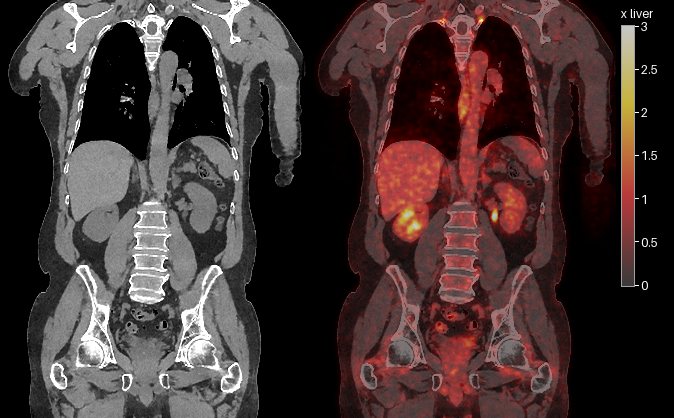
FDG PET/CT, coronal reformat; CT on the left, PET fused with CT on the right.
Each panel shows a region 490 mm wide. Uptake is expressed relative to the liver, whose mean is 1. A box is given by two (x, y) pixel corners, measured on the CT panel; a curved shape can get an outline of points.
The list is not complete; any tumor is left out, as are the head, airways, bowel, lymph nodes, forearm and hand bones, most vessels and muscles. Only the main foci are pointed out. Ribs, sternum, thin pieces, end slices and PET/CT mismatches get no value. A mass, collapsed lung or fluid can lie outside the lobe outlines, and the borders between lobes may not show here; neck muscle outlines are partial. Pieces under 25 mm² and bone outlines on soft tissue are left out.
The plane lies in the middle of the trunk.
Anatomy and uptake:
- Left adrenal: (172, 170)-(179, 187)
- Left kidney: (184, 183)-(215, 231); about 1.1 x liver
- Right kidney: (82, 204)-(117, 242); about 1.7 x liver
- Liver: (67, 140)-(132, 219); here 1.0 times the whole liver's mean
- Lower lobe of the left lung: (167, 84)-(229, 147); about 0.2 x liver
- Lower lobe of the right lung: (73, 63)-(150, 157); about 0.2 x liver
- Upper lobe of the left lung: (163, 15)-(221, 102); about 0.2 x liver
- Upper lobe of the right lung: (90, 21)-(144, 74); about 0.2 x liver
- Pancreas: (183, 161)-(196, 172); about 0.5 x liver
- Spleen: (192, 135)-(232, 175); about 0.7 x liver
- Aorta: (149, 101)-(168, 192) and (159, 51)-(177, 93); about 0.9 x liver
- Portal or splenic vein: (179, 166)-(183, 169)
- Left paraspinal muscles: (156, 0)-(169, 12)
- Right paraspinal muscles: (129, 0)-(144, 18); about 0.4 x liver
- Left gluteus maximus: (218, 404)-(234, 417) and (241, 337)-(244, 349); about 0.2 x liver
- Right gluteus maximus: (45, 320)-(52, 348) and (56, 405)-(70, 417)
- Left gluteus medius: (211, 277)-(241, 358); about 0.2 x liver
- Right gluteus medius: (49, 274)-(83, 361); about 0.2 x liver
- Left gluteus minimus: outline (206, 303) (211, 305) (212, 321) (223, 344) (223, 353) (220, 353) (213, 339) (206, 331) (206, 325) (202, 317) (203, 307); about 0.3 x liver
- Right gluteus minimus: outline (86, 303) (90, 309) (89, 322) (74, 349) (65, 357); about 0.3 x liver
- Left iliopsoas muscle: (169, 212)-(200, 306); about 0.2 x liver
- Right psoas muscle: (106, 210)-(133, 282); about 0.2 x liver
- Right iliopsoas muscle: outline (95, 275) (97, 275) (100, 282) (108, 292) (108, 296) (104, 299) (100, 297) (100, 284) (98, 283) (98, 280) (95, 278)
- Left iliac bone and acetabulum: outline (211, 265) (218, 265) (222, 273) (216, 278) (202, 309) (203, 326) (210, 334) (210, 338) (208, 342) (194, 343) (187, 350) (189, 361) (192, 364) (192, 366) (188, 366) (182, 361) (177, 362) (175, 359) (181, 335) (184, 331) (181, 314) (184, 310) (194, 307) (199, 301) (203, 292) (202, 283) (204, 277); about 0.3 x liver
- Left ischiopubic ramus: (158, 370)-(168, 388); about 0.2 x liver
- Right iliac bone and acetabulum: outline (81, 264) (86, 265) (89, 274) (94, 280) (96, 285) (94, 297) (96, 301) (106, 305) (108, 308) (106, 334) (110, 340) (115, 362) (109, 361) (104, 366) (100, 366) (103, 357) (99, 348) (92, 343) (82, 342) (81, 339) (82, 334) (88, 327) (90, 313) (92, 312) (85, 284) (75, 271) (76, 265); about 0.3 x liver
- Right ischiopubic ramus: (122, 373)-(132, 389); about 0.2 x liver
- Sacrum: (131, 295)-(159, 302)
- Left femur: (188, 340)-(241, 392); about 0.1 x liver
- Right femur: (74, 340)-(103, 368) and (49, 363)-(66, 388); about 0.1 x liver
- Left scapula: outline (231, 0) (248, 0) (248, 4) (242, 5) (234, 14) (231, 30) (234, 35) (240, 36) (240, 39) (232, 43) (230, 42) (230, 26) (218, 14) (226, 14) (230, 10) and (207, 10)-(216, 14) and (198, 6)-(205, 9); about 0.3 x liver
- Right scapula: outline (64, 3) (74, 3) (75, 9) (82, 18) (100, 14) (105, 10) (105, 12) (95, 17) (89, 17) (78, 26) (75, 31) (74, 50) (67, 47) (67, 43) (74, 37) (76, 21) (66, 9) (62, 8); about 0.4 x liver
- Vertebrae (parts of 10 levels): (147, 3)-(154, 12) and (164, 4)-(173, 13) and (141, 14)-(164, 22) and (136, 21)-(163, 38) and (144, 40)-(160, 53) and (146, 54)-(157, 64) and (144, 201)-(157, 203) and (134, 210)-(166, 227) and (134, 232)-(169, 249) and (133, 254)-(166, 271) and (129, 273)-(168, 292); about 0.7 x liver
- Right ribs: (120, 19)-(134, 25) and (98, 24)-(111, 38) and (140, 36)-(141, 42) and (88, 46)-(96, 60) and (83, 66)-(89, 77) and (79, 84)-(85, 93) and (78, 99)-(82, 110) and (75, 119)-(78, 132) and (68, 140)-(73, 153) and (64, 163)-(67, 173) and (65, 195)-(67, 203)
- Left ribs: (164, 20)-(171, 28) and (202, 25)-(210, 38) and (211, 46)-(217, 59) and (216, 65)-(221, 77) and (220, 84)-(225, 95) and (224, 103)-(228, 114) and (225, 123)-(231, 135) and (232, 148)-(237, 158) and (234, 170)-(237, 179) and (230, 203)-(233, 213)
On PET there is increased uptake at (181, 210)-(187, 221), in or next to the left kidney (peak above the display maximum of 3 x liver). Increased uptake in or close to the right kidney lies at (90, 209)-(102, 222) and (98, 222)-(109, 232); brightest of these: peak above the display maximum of 3 x liver.
A focus of increased uptake lies in the lower neck or upper chest, right of the midline, next to a right rib, at (130, 19)-(134, 22); up to 1.8 x liver.